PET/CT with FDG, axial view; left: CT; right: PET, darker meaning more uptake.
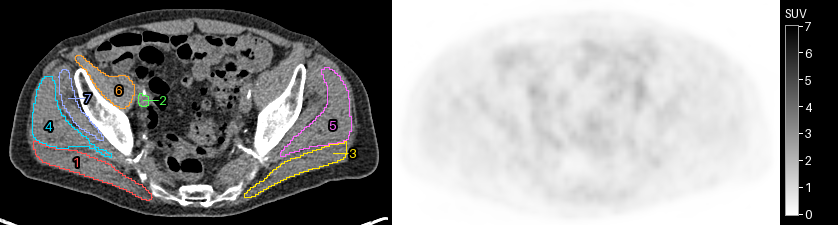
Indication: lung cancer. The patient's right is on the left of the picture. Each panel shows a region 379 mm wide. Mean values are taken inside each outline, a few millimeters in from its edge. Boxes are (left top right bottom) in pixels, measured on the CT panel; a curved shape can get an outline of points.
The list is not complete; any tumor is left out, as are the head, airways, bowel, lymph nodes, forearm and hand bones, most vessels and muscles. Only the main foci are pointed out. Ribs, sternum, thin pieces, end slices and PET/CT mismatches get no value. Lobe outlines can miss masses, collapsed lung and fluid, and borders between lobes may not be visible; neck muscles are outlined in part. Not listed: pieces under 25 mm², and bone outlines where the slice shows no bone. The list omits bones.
Pelvic level.
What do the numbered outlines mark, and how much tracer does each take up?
1: right gluteus maximus, mean SUV 0.5
2: right iliac vein
3: left gluteus maximus, mean SUV 0.5
4: right gluteus medius, mean SUV 0.7
5: left gluteus medius, mean SUV 0.7
6: right iliopsoas muscle, mean SUV 0.7
7: right gluteus minimus, mean SUV 0.7
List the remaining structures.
Left iliac artery: (243 80 251 95)
Right iliac artery: (136 84 145 94)
Left iliac vein: (239 93 251 112)
Left gluteus minimus: (289 67 322 134); mean SUV 0.7
Left iliopsoas muscle: (253 47 303 103); mean SUV 0.6